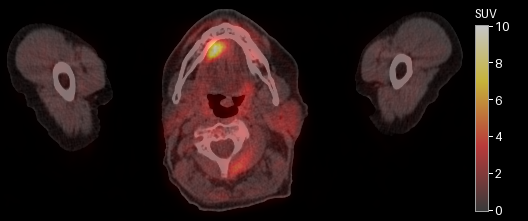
[18F]FDG PET/CT, axial view; fused image.
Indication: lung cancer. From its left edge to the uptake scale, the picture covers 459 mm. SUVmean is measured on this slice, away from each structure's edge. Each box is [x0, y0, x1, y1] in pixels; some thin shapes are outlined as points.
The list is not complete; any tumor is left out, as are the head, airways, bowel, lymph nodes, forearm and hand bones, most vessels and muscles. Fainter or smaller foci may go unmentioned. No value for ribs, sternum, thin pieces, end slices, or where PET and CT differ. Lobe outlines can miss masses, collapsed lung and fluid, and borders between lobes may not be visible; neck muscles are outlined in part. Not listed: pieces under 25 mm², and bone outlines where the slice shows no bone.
Level of the upper cervical spine.
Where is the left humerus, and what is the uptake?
At [390, 53, 411, 89]; SUVmean about 0.6.
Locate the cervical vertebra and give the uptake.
At [194, 122, 247, 176]; SUVmean about 2.2.
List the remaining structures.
Right humerus: [53, 61, 74, 101]; SUVmean about 0.7
Focal uptake at the level of the upper neck, over 4 cm in front of the spine, near the midline, at [204, 37, 230, 62]: peak SUV 9.5 in this picture. A focus of increased uptake lies at the level of the upper neck, left of the midline, next to the spine, at [228, 150, 251, 176]; peak SUV 4.4 in this picture. There is a focus of increased uptake at the level of the upper neck, left of the midline, next to the spine (peak SUV 3.6 in this picture), at [231, 83, 252, 121]. There is a focus of increased uptake at the level of the upper neck, right of the midline, in front of the spine (peak SUV 2.9 in this picture), at [204, 103, 210, 114]. Focal uptake at the level of the upper neck, far left of the midline, at [277, 114, 293, 131]: peak SUV 2.8 in this picture.